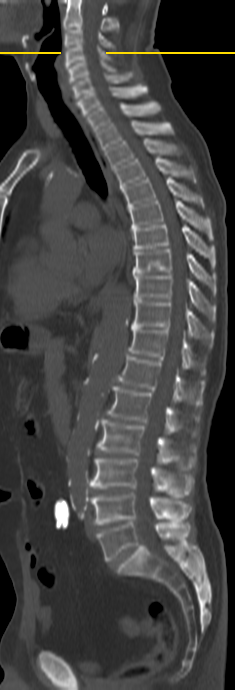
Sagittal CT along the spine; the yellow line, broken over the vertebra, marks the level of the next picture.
Level: C4.
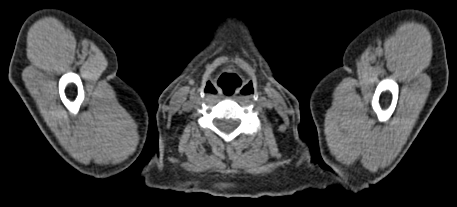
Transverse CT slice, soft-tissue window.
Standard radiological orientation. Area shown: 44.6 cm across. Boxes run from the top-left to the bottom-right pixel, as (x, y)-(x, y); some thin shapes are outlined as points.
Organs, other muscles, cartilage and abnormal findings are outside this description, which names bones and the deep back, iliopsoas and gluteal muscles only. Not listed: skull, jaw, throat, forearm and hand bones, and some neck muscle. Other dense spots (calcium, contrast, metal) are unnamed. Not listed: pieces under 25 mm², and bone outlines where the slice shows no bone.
The C4 vertebra is at (199, 101)-(258, 140). The left humerus is at (372, 78)-(397, 121). Right humerus at (59, 72)-(83, 114).